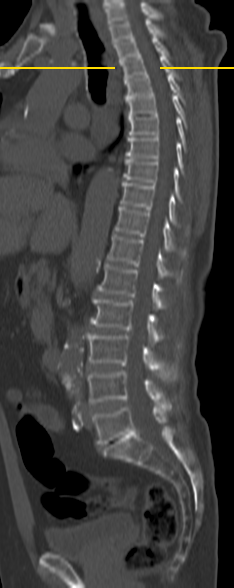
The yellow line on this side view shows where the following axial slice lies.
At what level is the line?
Level: T4.
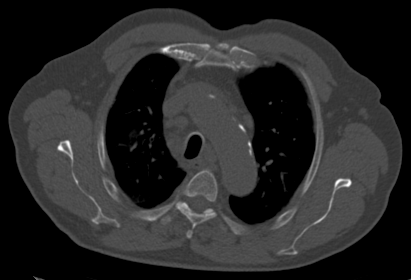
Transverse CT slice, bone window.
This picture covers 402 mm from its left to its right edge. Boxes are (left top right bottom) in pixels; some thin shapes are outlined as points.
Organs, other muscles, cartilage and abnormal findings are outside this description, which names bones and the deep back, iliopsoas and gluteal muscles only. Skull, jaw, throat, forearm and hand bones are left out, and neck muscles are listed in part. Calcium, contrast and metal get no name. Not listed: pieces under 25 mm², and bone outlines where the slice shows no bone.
T4 vertebra: (184 170 217 200) and (178 206 215 226) and (187 230 192 237). The part of T5 is at (178 203 188 206) and (163 216 169 220). Left 3rd rib: outline 308,81 320,111 322,145 315,173 302,192 313,155 318,147 319,116. Left 4th rib: (270 209 295 227). Left 5th rib at (221 214 244 233). The right 2nd rib is at (156 45 176 56). Right 3rd rib at (98 131 106 168). The right 4th rib is at (103 178 119 200). Right 5th rib at (138 192 180 220). Sternum at (197 45 236 70). The left scapula is at outline 338,178 348,178 351,183 348,187 341,187 335,192 325,217 309,227 296,240 294,244 296,253 280,253 281,250 288,248 305,228 326,212 334,183. Right scapula: outline 63,140 70,142 73,153 72,169 80,187 94,199 103,214 115,219 118,225 113,222 102,221 95,223 92,221 91,219 97,213 97,208 93,201 75,182 72,176 70,158 58,150 57,146. Left deep back muscles at (196 223 232 248). Right deep back muscles at (155 216 188 239).